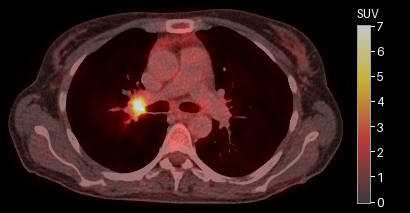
FDG PET/CT, transverse slice; fused image.
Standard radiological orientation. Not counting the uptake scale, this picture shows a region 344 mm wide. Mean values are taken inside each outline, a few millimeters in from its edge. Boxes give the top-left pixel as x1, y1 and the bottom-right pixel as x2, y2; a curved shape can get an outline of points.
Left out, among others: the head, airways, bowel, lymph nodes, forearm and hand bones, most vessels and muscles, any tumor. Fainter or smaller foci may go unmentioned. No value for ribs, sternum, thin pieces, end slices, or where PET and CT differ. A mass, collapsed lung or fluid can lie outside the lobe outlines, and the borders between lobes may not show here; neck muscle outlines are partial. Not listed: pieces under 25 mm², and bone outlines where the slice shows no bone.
Chest.
Left lower lobe x1=196 y1=121 x2=278 y2=175: SUVmean 0.7. Right lower lobe: outline 162,114 166,121 164,137 146,164 127,172 102,164 144,145. Left upper lobe x1=198 y1=27 x2=290 y2=143: SUVmean 0.5. The right upper lobe is at x1=67 y1=30 x2=161 y2=163, SUVmean 0.5. Aorta x1=148 y1=50 x2=178 y2=78 and x1=188 y1=113 x2=212 y2=137: SUVmean 1.5. The pulmonary artery is at outline 188,47 198,47 206,53 203,81 229,111 226,121 211,117 189,92 150,98 176,77 181,67 182,50, SUVmean 1.6. The left deep back muscles are at x1=181 y1=173 x2=206 y2=192, SUVmean 0.8. Right deep back muscles, x1=145 y1=173 x2=172 y2=189, SUVmean 0.8. Left scapula: x1=255 y1=132 x2=317 y2=190. Right scapula at outline 36,126 46,129 54,152 72,164 85,179 90,181 104,179 105,183 82,185 78,172 53,154 47,139 35,130. Sternum at x1=164 y1=20 x2=194 y2=33. Vertebrae (parts of two levels), x1=162 y1=125 x2=192 y2=154 and x1=162 y1=159 x2=170 y2=167 and x1=182 y1=161 x2=192 y2=167 and x1=171 y1=168 x2=183 y2=187 and x1=193 y1=168 x2=209 y2=180 and x1=147 y1=171 x2=158 y2=177, SUVmean 2.2. Right ribs: x1=70 y1=56 x2=84 y2=75 and x1=61 y1=93 x2=66 y2=110 and x1=68 y1=130 x2=80 y2=154 and outline 160,150 162,157 140,178 125,180 124,178 110,178 104,174 118,173 121,175 140,170 148,165. Left ribs at x1=254 y1=41 x2=275 y2=61 and x1=288 y1=76 x2=295 y2=92 and x1=290 y1=111 x2=297 y2=130 and outline 193,151 206,166 222,176 232,178 231,181 249,179 251,173 278,153 280,155 263,175 241,184 231,183 229,178 224,181 209,178 192,160 190,155.
A focus of increased uptake lies in the chest, right of the midline, next to the right upper lobe, at x1=130 y1=95 x2=147 y2=117; peak above SUV 7, the top of the scale.